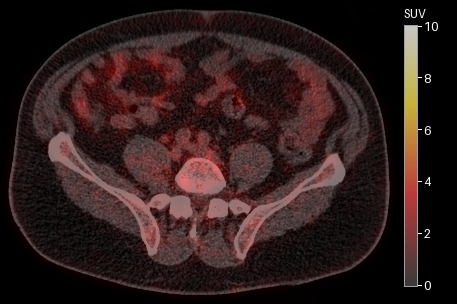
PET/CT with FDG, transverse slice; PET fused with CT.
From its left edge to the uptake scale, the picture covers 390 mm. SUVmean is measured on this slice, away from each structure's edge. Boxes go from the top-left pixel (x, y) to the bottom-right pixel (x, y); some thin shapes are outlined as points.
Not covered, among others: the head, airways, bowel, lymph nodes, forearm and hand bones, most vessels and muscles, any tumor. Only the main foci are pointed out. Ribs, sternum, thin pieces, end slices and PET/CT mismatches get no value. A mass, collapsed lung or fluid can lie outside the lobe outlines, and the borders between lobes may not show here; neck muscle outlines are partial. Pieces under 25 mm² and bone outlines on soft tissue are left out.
The slice passes through the pelvis.
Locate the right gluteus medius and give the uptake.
Outline (56, 166) (71, 170) (118, 201) (136, 221) (136, 231) (126, 231) (77, 205) (57, 179); mean SUV 0.7.
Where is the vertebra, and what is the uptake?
At (176, 158) to (225, 192) and (208, 207) to (221, 217) and (174, 209) to (190, 217); mean SUV 2.0.
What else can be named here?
Right common iliac vein: (169, 146) to (182, 160)
Sacrum: (148, 193) to (188, 211) and (211, 200) to (248, 214); mean SUV 1.3
Right iliac artery: (174, 129) to (190, 145)
Left psoas muscle: (229, 143) to (270, 185); mean SUV 0.8
Right psoas muscle: (125, 138) to (168, 185); mean SUV 1.1
Left iliac bone: outline (331, 153) (338, 155) (344, 167) (344, 177) (335, 185) (308, 189) (271, 212) (259, 224) (252, 243) (244, 257) (239, 259) (234, 238) (249, 213) (257, 206) (275, 203) (289, 195) (313, 175); mean SUV 1.3
Left iliacus muscle: outline (314, 164) (318, 164) (318, 168) (289, 191) (268, 202) (259, 202) (259, 196) (275, 189) (299, 170); mean SUV 0.7
Left gluteus medius: (257, 186) to (333, 240); mean SUV 0.6
Left iliac vein: (186, 143) to (219, 163); mean SUV 1.8
Left common iliac artery: (199, 132) to (210, 145)
Right iliacus muscle: outline (85, 155) (116, 170) (135, 186) (135, 191) (103, 179) (86, 162); mean SUV 0.7
Right iliac bone: outline (59, 132) (68, 133) (75, 151) (92, 172) (111, 186) (138, 196) (148, 207) (159, 232) (155, 254) (149, 254) (139, 223) (125, 203) (75, 169) (49, 157) (49, 141); mean SUV 1.4
Left paraspinal muscles: (202, 224) to (232, 265); mean SUV 0.7
Right paraspinal muscles: (160, 220) to (188, 262); mean SUV 0.7